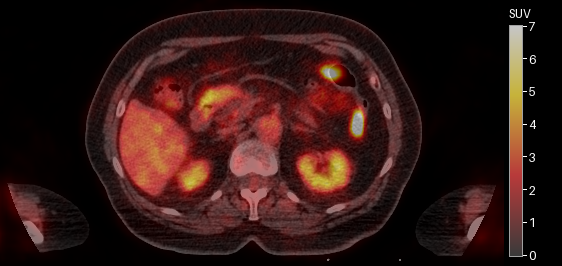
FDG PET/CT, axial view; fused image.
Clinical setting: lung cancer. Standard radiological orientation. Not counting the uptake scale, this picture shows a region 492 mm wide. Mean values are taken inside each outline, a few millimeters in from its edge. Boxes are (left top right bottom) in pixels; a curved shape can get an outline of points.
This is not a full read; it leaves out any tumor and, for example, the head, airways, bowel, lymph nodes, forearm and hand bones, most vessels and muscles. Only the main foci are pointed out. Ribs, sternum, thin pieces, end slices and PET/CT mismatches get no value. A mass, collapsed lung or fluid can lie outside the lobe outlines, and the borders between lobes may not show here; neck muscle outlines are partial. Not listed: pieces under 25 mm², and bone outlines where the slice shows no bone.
Abdominal level.
Left adrenal gland: (291 123 313 131). Left kidney, (296 149 352 191), SUVmean 4.3, above the liver. The right kidney is at (177 160 209 190), SUVmean 4.2, above the liver. Liver, (119 100 189 194), SUVmean 3.0. Pancreas (222 91 258 117): SUVmean 1.7, below the liver. Stomach (207 85 241 102): SUVmean 3.9, above the liver. Aorta (253 115 283 142): SUVmean 2.5, below the liver. Inferior vena cava at (219 126 238 134). Portal and splenic vein at (240 100 255 114). The left deep back muscles are at (260 197 315 231), SUVmean 0.8. The right deep back muscles are at (190 197 246 230), SUVmean 0.8. Left humerus: (468 222 477 237). The right humerus is at (25 221 42 242). Vertebra: (230 146 276 174) and (240 189 266 219). The right ribs are at (117 100 124 114) and (113 157 122 174) and (211 191 221 199) and (162 208 179 214). The left ribs are at (370 75 380 88) and (384 103 390 117) and (381 157 392 174) and (286 192 298 201) and (327 203 346 211).
Increased uptake in or close to the left kidney lies at (313 177 331 186) and (332 160 342 180); brightest of these: peak SUV 5.5 in this picture. On PET there is increased uptake at (186 177 195 187), in or next to the right kidney (peak SUV 5.4 in this picture).
Further areas of uptake in the abdomen or pelvis: (351 111 363 135) and (321 67 338 78); highest among them: peak above SUV 7, the top of the scale.